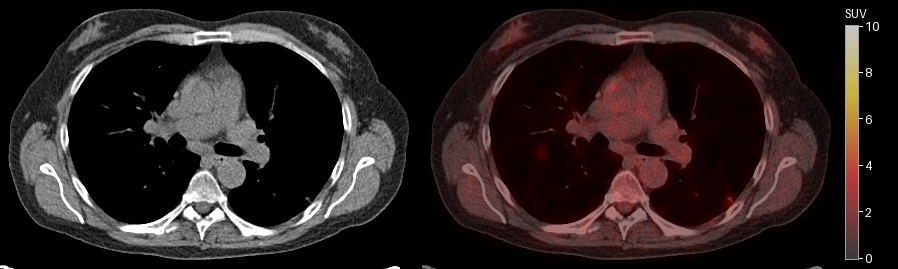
FDG PET/CT, axial slice; left: CT; right: fused PET/CT.
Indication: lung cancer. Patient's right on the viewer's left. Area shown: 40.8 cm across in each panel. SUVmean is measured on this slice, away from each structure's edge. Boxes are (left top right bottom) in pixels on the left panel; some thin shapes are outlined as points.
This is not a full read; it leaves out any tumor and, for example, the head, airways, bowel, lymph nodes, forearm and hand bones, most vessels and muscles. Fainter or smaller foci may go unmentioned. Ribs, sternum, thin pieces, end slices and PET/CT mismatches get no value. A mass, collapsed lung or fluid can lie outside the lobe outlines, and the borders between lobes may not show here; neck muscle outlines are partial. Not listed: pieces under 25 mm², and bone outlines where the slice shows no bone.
The slice passes through the chest.
On this slice:
Lower lobe of the left lung: (228 159 328 224); mean SUV 0.6
Lower lobe of the right lung: (76 145 198 223); mean SUV 0.5
Upper lobe of the left lung: (222 44 343 176); mean SUV 0.4
Upper lobe of the right lung: (68 42 209 167); mean SUV 0.5
Aorta: (182 79 214 109) and (218 157 246 187); mean SUV 1.7
Pulmonary artery: outline 225,76 237,76 241,81 234,127 267,148 269,155 266,160 255,160 246,149 239,147 232,140 229,127 203,136 188,136 164,129 173,122 211,110 219,81; mean SUV 1.7
Left paraspinal muscles: (207 224 241 244); mean SUV 0.9
Right paraspinal muscles: (168 222 197 243); mean SUV 1.0
Left scapula: outline 364,157 370,157 373,161 358,170 352,188 326,215 329,207 350,187 355,168
Right scapula: (40 164 82 220)
Sternum: (193 31 230 43)
Vertebrae (parts of two levels): (187 171 221 203) and (184 207 198 218) and (210 208 223 217) and (184 213 192 220) and (195 214 224 238); mean SUV 2.0
Right ribs: (70 65 90 95) and (61 127 67 150) and (73 177 92 206) and outline 184,195 187,199 185,207 162,233 136,232 122,227 147,224 162,218 181,203
Left ribs: (295 48 326 75) and (342 105 351 130) and (332 161 343 184) and outline 225,199 227,207 236,216 251,225 271,230 272,234 244,235 223,211 221,203 and (296 202 320 224)